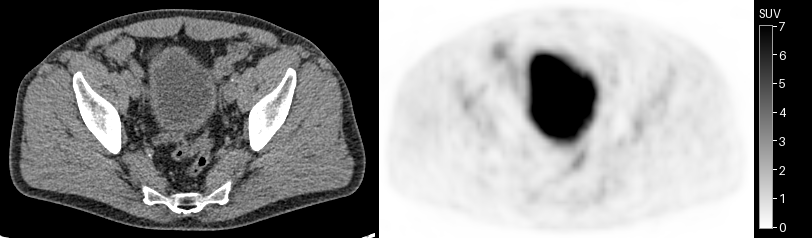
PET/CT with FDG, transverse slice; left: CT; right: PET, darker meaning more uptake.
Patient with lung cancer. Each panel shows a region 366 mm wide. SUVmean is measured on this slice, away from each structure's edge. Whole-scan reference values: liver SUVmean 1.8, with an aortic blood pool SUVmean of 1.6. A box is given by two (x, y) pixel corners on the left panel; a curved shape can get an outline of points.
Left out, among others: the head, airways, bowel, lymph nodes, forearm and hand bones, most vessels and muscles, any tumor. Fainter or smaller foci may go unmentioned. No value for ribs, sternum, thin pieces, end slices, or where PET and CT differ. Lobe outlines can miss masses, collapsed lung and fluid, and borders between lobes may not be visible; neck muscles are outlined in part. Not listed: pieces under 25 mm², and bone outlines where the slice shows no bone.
The slice passes through the pelvis.
Bladder (150, 54)-(212, 114): peak above the display maximum of SUV 7. The left external iliac artery is at (231, 72)-(239, 82). Right external iliac artery: (122, 69)-(130, 77). The left external iliac vein is at (223, 83)-(236, 102). The right iliac vein is at (126, 75)-(139, 99). Left gluteus maximus (228, 149)-(348, 213): mean SUV 0.5. Right gluteus maximus (23, 149)-(144, 214): mean SUV 0.5. The left gluteus medius is at (265, 72)-(338, 162), mean SUV 0.7. Right gluteus medius (26, 80)-(77, 162) and (94, 158)-(102, 163): mean SUV 0.8. Left gluteus minimus outline (305, 71) (313, 72) (307, 110) (293, 131) (279, 139) (277, 135) (291, 114) (300, 75): mean SUV 0.7. The right gluteus minimus is at outline (57, 72) (67, 77) (74, 113) (93, 135) (97, 145) (74, 136) (58, 116) (52, 85), mean SUV 0.7. Left iliopsoas muscle (237, 47)-(296, 103): mean SUV 0.6. The right iliopsoas muscle is at (69, 55)-(125, 106), mean SUV 0.7. Left iliac bone (249, 67)-(296, 150): mean SUV 1.4. Right iliac bone, (72, 72)-(121, 153), mean SUV 1.4. Sacrum (143, 183)-(230, 213): mean SUV 1.1.
Increased uptake in or close to the bladder lies at (149, 52)-(218, 143); peak above the display maximum of SUV 7.